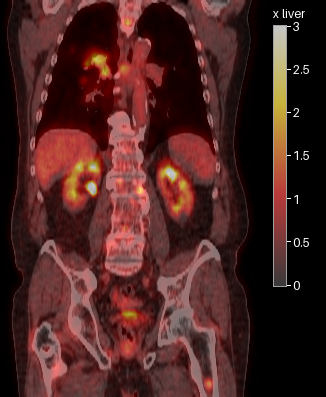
18F-FDG PET/CT, coronal slice; fused image.
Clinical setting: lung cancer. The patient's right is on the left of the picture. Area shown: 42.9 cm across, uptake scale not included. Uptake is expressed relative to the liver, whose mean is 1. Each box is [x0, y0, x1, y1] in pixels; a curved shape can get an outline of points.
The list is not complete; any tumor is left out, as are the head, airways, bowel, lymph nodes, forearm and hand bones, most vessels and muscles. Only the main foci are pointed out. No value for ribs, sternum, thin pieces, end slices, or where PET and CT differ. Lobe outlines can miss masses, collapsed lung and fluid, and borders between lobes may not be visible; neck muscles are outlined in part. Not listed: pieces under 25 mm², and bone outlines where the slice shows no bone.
The plane lies in the middle of the trunk.
The left kidney is at [156, 169, 192, 221], about 1.4 x liver. Right kidney [62, 166, 101, 212]: about 1.4 x liver. The liver is at [36, 131, 96, 190], mean uptake on this slice 1.1 times the whole liver's mean. Lower lobe of the left lung, [146, 91, 214, 152], about 0.3 x liver. Lower lobe of the right lung, [36, 69, 112, 149] and [112, 63, 115, 71], about 0.4 x liver. Upper lobe of the left lung, [138, 3, 203, 102], about 0.2 x liver. The upper lobe of the right lung is at [52, 3, 118, 80], about 0.3 x liver. The spleen is at [168, 134, 214, 183], about 0.8 x liver. Aorta, [132, 78, 148, 130] and [135, 41, 149, 62], about 0.8 x liver. Pulmonary artery, [147, 66, 162, 83], about 0.8 x liver. Left gluteus medius, [201, 259, 227, 327], about 0.4 x liver. The right gluteus medius is at [29, 256, 58, 327], about 0.4 x liver. Left gluteus minimus, [189, 275, 208, 324], about 0.4 x liver. Right gluteus minimus at [53, 278, 70, 321]. Left iliopsoas muscle outline 147,181 151,181 151,187 164,222 167,252 163,262 170,263 171,259 174,256 179,256 180,253 190,253 192,256 192,262 182,268 178,274 174,274 173,277 168,277 167,274 164,274 162,263 152,252 149,243 149,228 152,219 150,215 151,200 149,191 146,190: about 0.4 x liver. Right psoas muscle, [89, 184, 108, 252], about 0.4 x liver. Right iliopsoas muscle [64, 253, 86, 271]: about 0.5 x liver. Left iliac bone and acetabulum, outline 202,241 209,241 219,253 219,258 207,258 206,262 202,262 198,266 192,275 188,294 192,318 179,318 178,321 174,321 171,330 175,340 173,343 163,343 162,346 158,346 157,338 165,305 165,297 160,290 160,278 175,278 176,275 184,272 193,262, about 0.4 x liver. Left ischium, [144, 353, 154, 368], about 0.3 x liver. The right iliac bone, acetabulum and ischium are at outline 45,241 53,241 57,255 60,256 64,266 74,269 75,272 83,272 84,269 87,269 88,280 92,288 88,302 96,325 100,349 107,356 110,356 110,368 100,368 97,359 86,349 85,344 75,337 71,330 68,321 71,305 71,284 53,256 49,255 48,252 41,252, about 0.4 x liver. The sacrum is at [105, 263, 140, 274] and [89, 272, 96, 287], about 0.7 x liver. Left femur [170, 316, 218, 396]: about 0.3 x liver. Right femur, [32, 322, 65, 396], about 0.3 x liver. Left humerus, [206, 0, 229, 8], about 0.1 x liver. Left scapula at [201, 0, 219, 15]. Right scapula, [42, 0, 64, 15], about 0.5 x liver. Vertebrae (parts of 11 levels), [119, 0, 142, 15] and [121, 16, 136, 30] and [126, 31, 130, 33] and [116, 113, 126, 118] and [114, 122, 130, 133] and [112, 138, 140, 155] and [112, 156, 143, 174] and [111, 178, 144, 196] and [112, 200, 145, 218] and [109, 219, 143, 240] and [106, 238, 143, 258], about 0.8 x liver. The right ribs are at [78, 0, 94, 8] and [67, 16, 71, 24] and [57, 34, 62, 43] and [51, 56, 55, 65] and [45, 75, 50, 83] and [41, 91, 47, 102] and [37, 109, 41, 121] and [31, 134, 34, 149] and [31, 166, 34, 174] and [37, 191, 41, 199]. Left ribs at [143, 0, 156, 5] and [174, 6, 184, 15] and [189, 25, 195, 33] and [196, 41, 200, 49] and [198, 56, 203, 65] and [201, 75, 205, 83] and [204, 91, 208, 102] and [208, 116, 212, 127] and [214, 141, 217, 149] and [216, 163, 219, 171] and [213, 188, 216, 193].
Increased uptake in or close to the left kidney lies at [163, 166, 176, 180], [175, 206, 177, 208] and [181, 181, 184, 187]; brightest of these: peak above the display maximum of 3 x liver. Increased uptake in or close to the right kidney lies at [76, 163, 82, 171], [86, 181, 96, 193] and [89, 163, 97, 171]; highest among them: peak above the display maximum of 3 x liver.
There is a focus of increased uptake in the right lung field, in or next to the upper lobe of the right lung (up to 2.4 x liver), at [84, 53, 109, 74]. Focal uptake in the chest, near the midline, at [120, 66, 127, 71]: up to 1.7 x liver.
There is increased uptake at [124, 313, 134, 315] (up to 2.3 x liver).